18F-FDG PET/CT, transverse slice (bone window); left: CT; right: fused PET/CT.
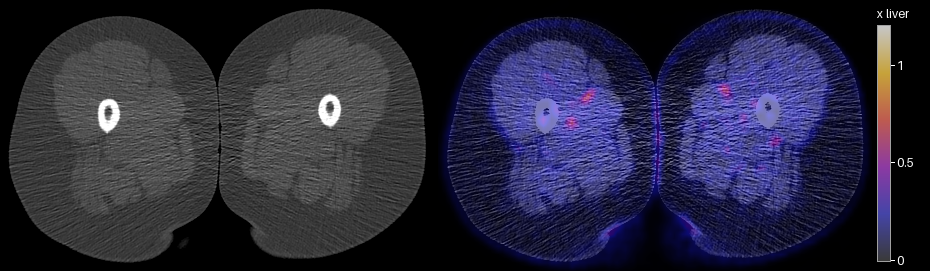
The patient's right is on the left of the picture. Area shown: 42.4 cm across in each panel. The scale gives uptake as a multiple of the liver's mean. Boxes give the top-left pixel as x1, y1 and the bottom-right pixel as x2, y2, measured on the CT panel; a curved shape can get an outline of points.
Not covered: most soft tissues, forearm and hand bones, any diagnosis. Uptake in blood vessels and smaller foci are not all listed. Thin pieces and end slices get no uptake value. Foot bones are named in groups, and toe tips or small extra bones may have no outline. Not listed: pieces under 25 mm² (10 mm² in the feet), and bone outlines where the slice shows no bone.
Thigh level.
[{"structure": "left gluteus maximus", "location": "x1=339 y1=167 x2=348 y2=179"}, {"structure": "left femur", "location": "x1=317 y1=92 x2=341 y2=127", "uptake": "mean uptake 0.2 times the liver's"}, {"structure": "right femur", "location": "x1=97 y1=97 x2=120 y2=133", "uptake": "mean uptake 0.2 times the liver's"}]